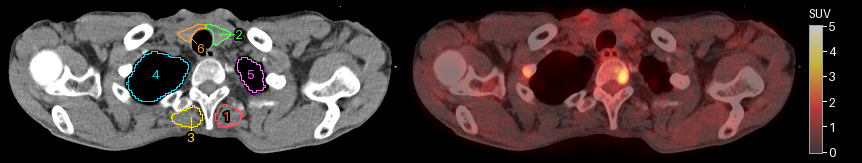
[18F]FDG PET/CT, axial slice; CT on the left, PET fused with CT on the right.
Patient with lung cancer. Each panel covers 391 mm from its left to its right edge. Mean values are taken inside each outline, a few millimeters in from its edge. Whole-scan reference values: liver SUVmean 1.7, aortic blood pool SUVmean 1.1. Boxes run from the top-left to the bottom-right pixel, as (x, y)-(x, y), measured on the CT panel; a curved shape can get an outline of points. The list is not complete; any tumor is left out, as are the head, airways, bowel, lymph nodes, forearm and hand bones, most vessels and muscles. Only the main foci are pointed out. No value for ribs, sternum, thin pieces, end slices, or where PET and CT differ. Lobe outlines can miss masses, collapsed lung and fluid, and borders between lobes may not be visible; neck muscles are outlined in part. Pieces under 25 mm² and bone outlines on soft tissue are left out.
Lower neck and top of the chest.
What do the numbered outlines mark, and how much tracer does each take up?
1: left paraspinal muscles, mean SUV 0.5
2: left lobe of the thyroid
3: right paraspinal muscles, mean SUV 0.5
4: upper lobe of the right lung, mean SUV 0.4, well below the liver
5: upper lobe of the left lung
6: right lobe of the thyroid
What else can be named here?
Left clavicle: (248, 28)-(272, 52); mean SUV 0.5
Right clavicle: (124, 24)-(151, 51); mean SUV 0.5
Left humerus: (348, 68)-(359, 80)
Right humerus: (29, 49)-(66, 89); mean SUV 0.5
Left scapula: (303, 66)-(359, 137); mean SUV 0.7
Right scapula: (46, 67)-(100, 96) and (51, 105)-(72, 132); mean SUV 0.9
Vertebrae (parts of two levels): (192, 60)-(224, 83) and (173, 84)-(201, 111) and outline (224, 87) (229, 89) (229, 92) (215, 106) (212, 112) (212, 126) (207, 128) (201, 104) (195, 98) (202, 93) (212, 95) and (235, 104)-(241, 108); mean SUV 1.9
Right ribs: (118, 65)-(131, 76) and (114, 84)-(130, 101) and (161, 92)-(180, 106)
Left ribs: (265, 74)-(284, 88) and (261, 102)-(271, 104)